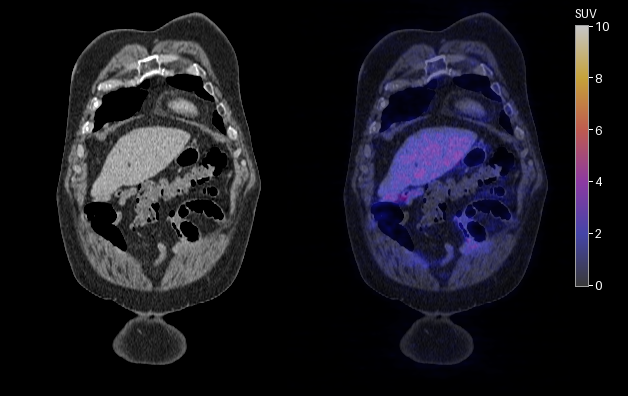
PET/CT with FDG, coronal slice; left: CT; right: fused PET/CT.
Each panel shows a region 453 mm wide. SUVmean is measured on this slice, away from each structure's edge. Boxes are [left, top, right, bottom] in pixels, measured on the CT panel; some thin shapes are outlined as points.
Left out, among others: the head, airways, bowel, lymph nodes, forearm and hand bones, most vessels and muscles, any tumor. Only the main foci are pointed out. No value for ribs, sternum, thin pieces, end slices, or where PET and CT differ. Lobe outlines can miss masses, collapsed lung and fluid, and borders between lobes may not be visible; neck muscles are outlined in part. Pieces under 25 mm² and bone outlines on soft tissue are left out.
The plane lies in the front part of the trunk.
The liver is at [91, 128, 189, 200], SUVmean 2.4. Right middle lobe [95, 90, 146, 130] and [143, 84, 147, 87]: SUVmean 0.4. The left upper lobe is at [168, 75, 211, 98] and [212, 113, 224, 132], SUVmean 0.4. Stomach [174, 145, 198, 166]: SUVmean 1.0. The right ventricle is at [171, 99, 195, 113], SUVmean 0.9. Sternum: [137, 56, 162, 82]. Right rib at [82, 122, 87, 132]. Left ribs: [218, 105, 224, 113] and [229, 128, 235, 134].